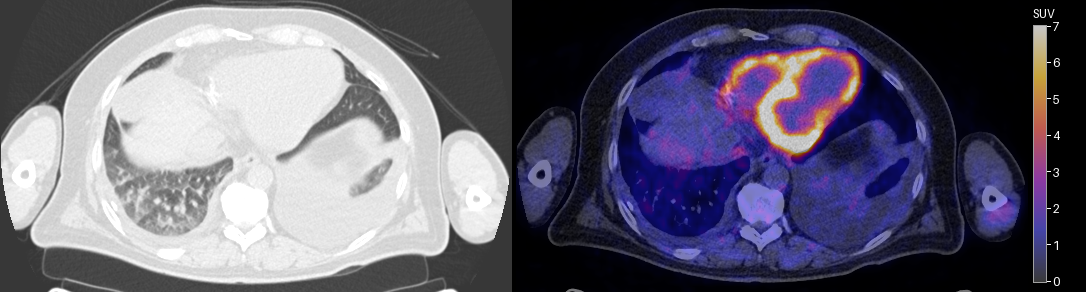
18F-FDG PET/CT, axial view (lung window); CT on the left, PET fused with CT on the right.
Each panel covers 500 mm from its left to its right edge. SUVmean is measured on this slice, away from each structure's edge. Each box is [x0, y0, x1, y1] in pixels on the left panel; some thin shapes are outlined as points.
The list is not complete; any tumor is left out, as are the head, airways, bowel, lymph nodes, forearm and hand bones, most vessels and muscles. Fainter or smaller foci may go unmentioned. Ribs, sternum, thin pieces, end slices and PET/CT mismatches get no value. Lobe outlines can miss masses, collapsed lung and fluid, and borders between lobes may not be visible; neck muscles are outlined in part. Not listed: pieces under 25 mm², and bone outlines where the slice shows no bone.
Lower chest and upper abdomen.
The liver is at [129, 85, 205, 161]. Lower lobe of the left lung: outline 349,85 379,91 393,111 399,125 399,137 381,143 380,133 373,124 352,120 318,138 288,161 278,161 278,154 293,150 340,101 and [349, 158, 391, 197]. Lower lobe of the right lung: [103, 116, 233, 235]. Middle lobe of the right lung: outline 164,51 173,53 168,63 157,69 146,70 124,83 143,62. Upper lobe of the left lung: outline 337,51 347,57 379,90 362,84 349,84 345,78 345,62. Spleen: [335, 165, 340, 173]. Heart muscle outline 308,51 325,51 336,59 340,68 337,92 296,143 290,146 261,143 244,123 244,108 286,65: above the display maximum of SUV 7. The right atrium is at [209, 98, 223, 118]. Left ventricle [260, 59, 333, 132]: mean SUV 1.9. Right ventricle, [212, 50, 307, 110], mean SUV 3.9. Aorta [248, 164, 273, 189]: mean SUV 1.1. IVC, [189, 127, 223, 160], mean SUV 1.2. The left paraspinal muscles are at [249, 241, 302, 267], mean SUV 1.1. Right paraspinal muscles [189, 239, 239, 263]: mean SUV 1.1. Left humerus, [466, 185, 490, 210], mean SUV 0.9. Right humerus [12, 160, 35, 187]: mean SUV 0.5. Sternum at [234, 31, 250, 39]. Vertebrae (parts of two levels) at [223, 184, 267, 223] and [246, 225, 263, 235] and [228, 227, 242, 234] and [224, 231, 265, 249]. The right ribs are at [101, 81, 117, 107] and [94, 142, 100, 170] and [103, 202, 123, 234] and [158, 248, 183, 258]. Left ribs: [368, 71, 387, 90] and [400, 121, 408, 143] and [397, 174, 405, 198] and [266, 217, 272, 230] and [334, 231, 373, 255].